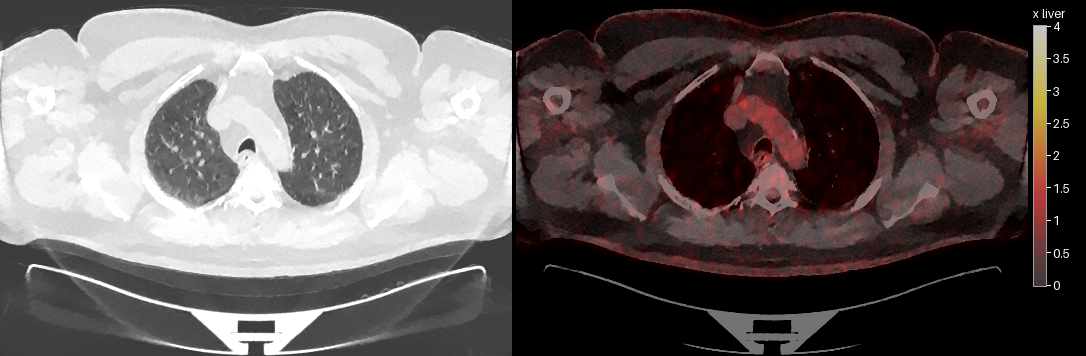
PET/CT with FDG, axial view (lung window); CT on the left, PET fused with CT on the right.
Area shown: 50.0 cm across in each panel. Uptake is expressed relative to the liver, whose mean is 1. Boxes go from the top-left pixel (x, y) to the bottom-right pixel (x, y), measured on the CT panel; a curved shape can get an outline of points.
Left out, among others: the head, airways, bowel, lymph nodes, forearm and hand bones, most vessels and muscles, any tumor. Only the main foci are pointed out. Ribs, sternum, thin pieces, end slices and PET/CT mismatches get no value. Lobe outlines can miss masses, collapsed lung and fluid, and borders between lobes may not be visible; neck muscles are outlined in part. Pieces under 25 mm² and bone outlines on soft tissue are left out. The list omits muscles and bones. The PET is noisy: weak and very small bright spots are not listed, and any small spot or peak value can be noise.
Thoracic level.
The left lower lobe is at (284, 187) to (335, 208). Left upper lobe, (270, 69) to (364, 199), mean uptake 0.2 times the liver's. The right upper lobe is at (143, 75) to (238, 206), mean uptake 0.2 times the liver's. Aorta (236, 103) to (291, 169): mean uptake 0.9 times the liver's.